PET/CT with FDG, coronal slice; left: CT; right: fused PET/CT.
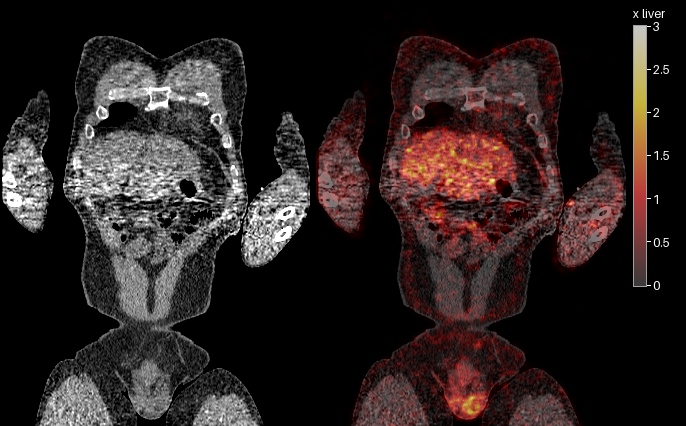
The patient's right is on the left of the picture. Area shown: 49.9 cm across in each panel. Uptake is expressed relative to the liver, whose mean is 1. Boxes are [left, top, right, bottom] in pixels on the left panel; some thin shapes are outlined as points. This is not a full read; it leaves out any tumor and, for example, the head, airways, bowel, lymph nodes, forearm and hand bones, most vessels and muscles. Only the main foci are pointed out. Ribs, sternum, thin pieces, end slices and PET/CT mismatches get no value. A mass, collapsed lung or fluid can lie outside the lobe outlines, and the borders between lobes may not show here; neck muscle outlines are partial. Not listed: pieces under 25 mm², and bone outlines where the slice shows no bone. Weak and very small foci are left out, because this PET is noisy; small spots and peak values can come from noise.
The plane lies in the front part of the trunk.
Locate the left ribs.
At [211, 113, 220, 122] and [224, 136, 229, 145].
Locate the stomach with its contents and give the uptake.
At [172, 171, 201, 200] and [165, 195, 169, 197]; about 0.3 x liver; in or next to it: up to 2.6 x liver.
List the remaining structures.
Liver: [82, 138, 198, 201]; here 1.1 times the whole liver's mean
Middle lobe of the right lung: [99, 104, 137, 126]; about 0.1 x liver
Right ribs: [96, 107, 105, 116] and [85, 124, 93, 135]
Sternum: [148, 86, 170, 109]